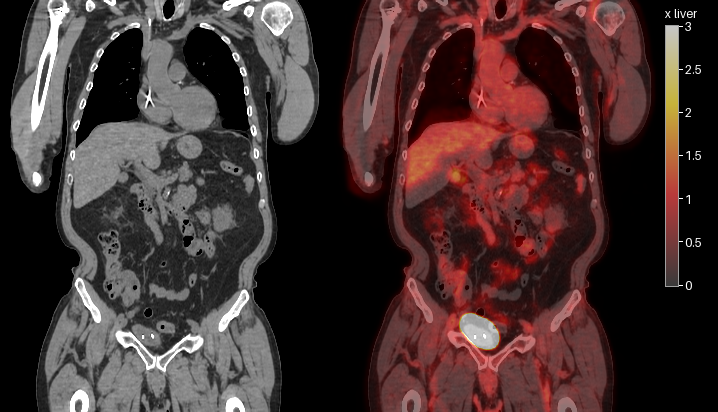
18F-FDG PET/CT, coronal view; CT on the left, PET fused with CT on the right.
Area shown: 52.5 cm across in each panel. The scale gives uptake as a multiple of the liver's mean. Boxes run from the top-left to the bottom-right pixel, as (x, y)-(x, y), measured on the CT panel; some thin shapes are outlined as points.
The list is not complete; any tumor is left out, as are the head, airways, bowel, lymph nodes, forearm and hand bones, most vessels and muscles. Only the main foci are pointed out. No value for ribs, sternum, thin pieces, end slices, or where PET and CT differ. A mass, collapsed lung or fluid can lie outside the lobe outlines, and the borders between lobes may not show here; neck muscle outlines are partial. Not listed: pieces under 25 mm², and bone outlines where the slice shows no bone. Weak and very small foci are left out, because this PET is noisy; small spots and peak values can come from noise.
The plane lies in the middle of the trunk.
[{"structure": "urinary bladder", "location": "(132, 324)-(160, 345)", "uptake": "peak above 3 times the liver's mean, the top of the scale"}, {"structure": "gallbladder", "location": "(119, 174)-(126, 181)"}, {"structure": "left kidney", "location": "(212, 204)-(234, 231)"}, {"structure": "right kidney", "location": "(115, 208)-(121, 216)"}, {"structure": "liver", "location": "(73, 122)-(178, 207)", "uptake": "here 1.0 times the whole liver's mean"}, {"structure": "left lower lobe", "location": "(223, 116)-(248, 129)"}, {"structure": "right lower lobe", "location": "outline (102, 114) (137, 115) (134, 118) (121, 119) (120, 121) (100, 122) (91, 128) (86, 137) (76, 144) (80, 122)", "uptake": "mean uptake 0.4 times the liver's"}, {"structure": "right middle lobe", "location": "(81, 82)-(137, 121)", "uptake": "mean uptake 0.2 times the liver's"}, {"structure": "left upper lobe", "location": "(184, 28)-(245, 116)", "uptake": "mean uptake 0.2 times the liver's"}, {"structure": "right upper lobe", "location": "(93, 28)-(141, 86)", "uptake": "mean uptake 0.2 times the liver's"}, {"structure": "pancreas", "location": "(178, 164)-(191, 181) and (144, 179)-(157, 197) and (157, 174)-(165, 178)", "uptake": "mean uptake 0.9 times the liver's"}, {"structure": "stomach", "location": "(176, 135)-(201, 157)", "uptake": "mean uptake 0.8 times the liver's"}, {"structure": "left thyroid lobe", "location": "(173, 1)-(183, 20)"}, {"structure": "right thyroid lobe", "location": "(155, 0)-(163, 20)", "uptake": "mean uptake 0.7 times the liver's"}, {"structure": "myocardium", "location": "outline (188, 85) (205, 87) (215, 97) (216, 113) (213, 121) (207, 127) (188, 129) (181, 127) (174, 119) (171, 106) (174, 107) (179, 118) (190, 125) (204, 122) (209, 116) (211, 103) (208, 95) (202, 90) (180, 90) (180, 88)", "uptake": "mean uptake 0.7 times the liver's"}, {"structure": "right atrium", "location": "(137, 84)-(170, 124)", "uptake": "mean uptake 0.9 times the liver's"}, {"structure": "left ventricle", "location": "(170, 91)-(210, 124)", "uptake": "mean uptake 1.0 times the liver's"}, {"structure": "aorta", "location": "(147, 43)-(175, 100)", "uptake": "mean uptake 1.0 times the liver's"}, {"structure": "left external iliac artery", "location": "(188, 320)-(198, 326)"}, {"structure": "right iliac artery", "location": "(118, 314)-(122, 319)"}, {"structure": "left external iliac or femoral vein", "location": "(190, 325)-(198, 333)"}, {"structure": "right external iliac or femoral vein", "location": "(120, 318)-(126, 327)"}, {"structure": "portal and splenic vein", "location": "outline (135, 158) (140, 158) (140, 163) (154, 173) (158, 179) (166, 179) (174, 173) (177, 173) (177, 176) (168, 184) (158, 187) (155, 181) (145, 178) (132, 165) (132, 161)", "uptake": "mean uptake 0.8 times the liver's"}, {"structure": "pulmonary artery", "location": "(168, 63)-(184, 80)", "uptake": "mean uptake 1.0 times the liver's"}, {"structure": "left gluteus minimus", "location": "(233, 325)-(236, 330) and (242, 306)-(245, 311)"}, {"structure": "right gluteus minimus", "location": "(78, 301)-(80, 307)"}, {"structure": "left iliopsoas", "location": "outline (235, 293) (237, 295) (236, 304) (217, 324) (217, 330) (220, 333) (224, 333) (230, 350) (227, 367) (222, 373) (217, 366) (216, 352) (208, 345) (200, 330) (200, 324) (209, 312) (219, 308)", "uptake": "mean uptake 0.5 times the liver's"}, {"structure": "right iliopsoas", "location": "(91, 292)-(119, 336) and (86, 342)-(103, 363)", "uptake": "mean uptake 0.5 times the liver's"}, {"structure": "left pubic bone", "location": "outline (185, 336) (199, 336) (201, 339) (200, 345) (190, 352) (184, 349) (178, 351) (167, 362) (165, 371) (162, 371) (156, 366) (157, 356) (166, 352)", "uptake": "mean uptake 0.7 times the liver's"}, {"structure": "left ilium", "location": "outline (243, 289) (248, 295) (246, 303) (238, 314) (228, 321) (224, 329) (219, 330) (220, 320) (235, 307) (238, 296)", "uptake": "mean uptake 0.6 times the liver's"}, {"structure": "right pubic bone", "location": "outline (118, 331) (131, 333) (135, 336) (137, 341) (154, 356) (154, 366) (147, 368) (134, 346) (122, 345) (117, 336)", "uptake": "mean uptake 0.8 times the liver's"}, {"structure": "right ilium", "location": "outline (78, 279) (82, 280) (91, 303) (99, 312) (99, 322) (93, 319) (91, 309) (86, 307) (82, 301) (75, 286) (75, 282)", "uptake": "mean uptake 0.6 times the liver's"}, {"structure": "left clavicle", "location": "(223, 0)-(260, 9)", "uptake": "mean uptake 0.5 times the liver's"}, {"structure": "right clavicle", "location": "(103, 0)-(114, 5)"}, {"structure": "left femur", "location": "(225, 396)-(244, 411)", "uptake": "mean uptake 0.3 times the liver's"}, {"structure": "right femur", "location": "(69, 389)-(88, 411)", "uptake": "mean uptake 0.3 times the liver's"}, {"structure": "left humerus", "location": "(261, 0)-(292, 36)", "uptake": "mean uptake 0.4 times the liver's"}, {"structure": "right humerus", "location": "outline (50, 0) (64, 0) (67, 11) (62, 16) (57, 28) (55, 56) (49, 75) (43, 110) (37, 127) (32, 131) (32, 100) (37, 81) (38, 65) (51, 27) (48, 9) and (33, 172)-(40, 185)", "uptake": "mean uptake 0.3 times the liver's"}, {"structure": "left scapula", "location": "(244, 4)-(254, 17)"}, {"structure": "right scapula", "location": "(86, 0)-(94, 11)"}, {"structure": "right ribs", "location": "(126, 23)-(139, 30) and (111, 32)-(119, 39) and (97, 50)-(102, 56) and (91, 63)-(96, 71) and (87, 82)-(92, 90) and (79, 98)-(85, 109) and (73, 120)-(78, 129) and (71, 151)-(73, 160) and (67, 174)-(72, 184)"}, {"structure": "left ribs", "location": "(200, 23)-(213, 30) and (222, 37)-(229, 43) and (232, 53)-(238, 61) and (239, 67)-(245, 75) and (244, 87)-(248, 94) and (247, 107)-(251, 116) and (251, 126)-(255, 135) and (254, 150)-(258, 157) and (257, 172)-(260, 181)"}]
On PET there is increased uptake at (127, 314)-(166, 348), in or next to the urinary bladder (peak above 3 times the liver's mean, the top of the scale). The bladder's uptake reaches beyond its CT outline.